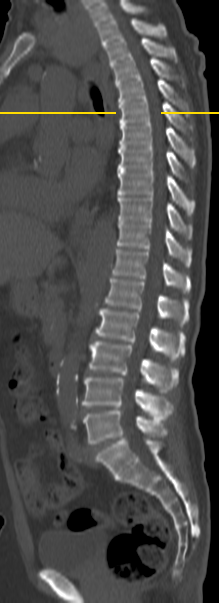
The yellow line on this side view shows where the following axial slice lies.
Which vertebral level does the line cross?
The slice is at T6.
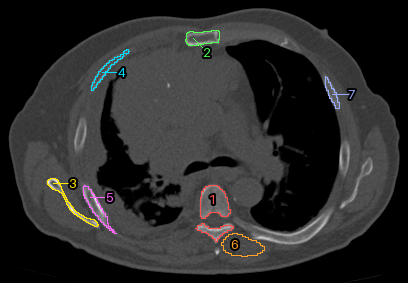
Transverse CT slice, bone window.
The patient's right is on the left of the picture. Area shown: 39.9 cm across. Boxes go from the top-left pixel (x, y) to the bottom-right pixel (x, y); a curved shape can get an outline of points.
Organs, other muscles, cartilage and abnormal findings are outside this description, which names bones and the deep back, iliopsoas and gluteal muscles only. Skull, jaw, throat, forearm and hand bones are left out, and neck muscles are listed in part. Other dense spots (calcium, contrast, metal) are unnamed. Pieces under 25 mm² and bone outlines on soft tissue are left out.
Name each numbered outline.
1: T6 vertebra
2: sternum
3: right scapula
4: right 4th rib
5: right 6th rib
6: left deep back muscles
7: left 5th rib
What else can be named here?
Part of T5: (215, 246) to (219, 253)
Left 4th rib: (279, 38) to (300, 51)
Left 6th rib: (340, 142) to (348, 176)
Left 7th rib: outline (329, 209) (327, 221) (314, 235) (293, 244) (254, 238) (233, 218) (274, 233) (291, 234) (301, 231)
Right 5th rib: (74, 119) to (85, 151)
Left scapula: outline (368, 158) (372, 161) (371, 171) (360, 180) (354, 198) (341, 206) (342, 202) (353, 192) (361, 167)
Right deep back muscles: (169, 234) to (211, 255)